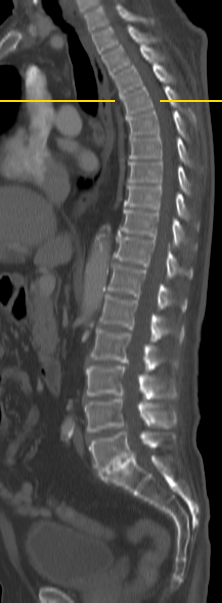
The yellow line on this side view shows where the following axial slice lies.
Level: T5.
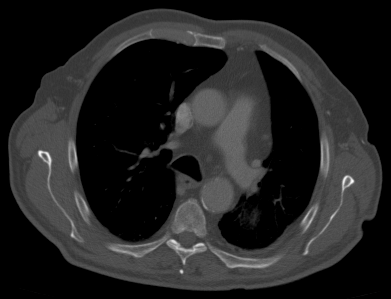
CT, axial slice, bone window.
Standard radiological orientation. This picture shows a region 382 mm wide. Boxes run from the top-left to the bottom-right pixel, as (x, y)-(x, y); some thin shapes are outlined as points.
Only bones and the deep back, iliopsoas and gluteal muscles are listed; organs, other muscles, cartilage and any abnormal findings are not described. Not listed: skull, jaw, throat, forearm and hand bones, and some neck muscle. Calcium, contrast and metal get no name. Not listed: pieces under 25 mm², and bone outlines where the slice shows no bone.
T5 vertebra: (172, 199)-(205, 236) and outline (168, 240) (183, 248) (198, 248) (204, 245) (205, 250) (192, 253) (183, 263) (179, 254) (166, 244). Part of T6 at (171, 239)-(179, 244) and (194, 244)-(204, 246). The left 3rd rib is at (263, 47)-(301, 81). Left 4th rib at (320, 136)-(328, 178). Left 5th rib at (300, 204)-(318, 233). Left 6th rib: outline (209, 245) (245, 259) (279, 258) (264, 267) (231, 267) (212, 251). The right 3rd rib is at (111, 30)-(153, 56). The right 4th rib is at (68, 140)-(76, 172). Right 5th rib at (75, 193)-(90, 224). Right 6th rib: outline (166, 235) (168, 235) (163, 242) (141, 256) (118, 252) (109, 247) (112, 244) (148, 244). Sternum at (192, 33)-(224, 48). The left scapula is at outline (346, 175) (352, 177) (353, 183) (344, 190) (339, 209) (326, 228) (310, 243) (307, 252) (303, 254) (307, 243) (323, 228) (339, 205) (341, 181). Right scapula at outline (39, 150) (46, 151) (51, 156) (50, 189) (72, 220) (82, 241) (71, 236) (70, 221) (48, 189) (48, 166) (38, 155). Left deep back muscles at (188, 254)-(222, 276). Right deep back muscles at (146, 250)-(178, 270).